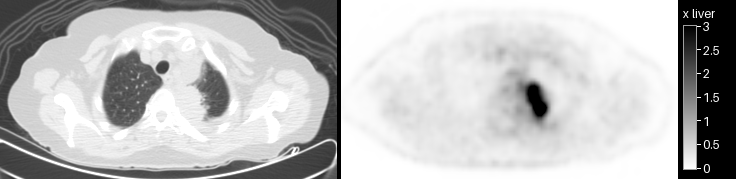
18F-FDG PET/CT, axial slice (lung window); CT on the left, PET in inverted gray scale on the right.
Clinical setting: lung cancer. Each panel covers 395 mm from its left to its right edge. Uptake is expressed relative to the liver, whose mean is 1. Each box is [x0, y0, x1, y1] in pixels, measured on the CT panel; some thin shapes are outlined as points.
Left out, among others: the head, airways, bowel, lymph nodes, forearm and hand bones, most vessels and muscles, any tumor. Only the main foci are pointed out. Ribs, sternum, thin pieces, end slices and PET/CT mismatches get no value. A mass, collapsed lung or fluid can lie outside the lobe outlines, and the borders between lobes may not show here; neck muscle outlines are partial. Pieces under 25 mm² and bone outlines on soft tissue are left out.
The slice passes through the chest.
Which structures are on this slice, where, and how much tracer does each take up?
Outlined structures:
- Left upper lobe: [195, 60, 230, 122]; mean uptake 0.3 times the liver's
- Right upper lobe: [101, 50, 162, 128]; mean uptake 0.2 times the liver's
- Left deep back muscles: [162, 128, 183, 144]; mean uptake 0.6 times the liver's
- Right deep back muscles: [136, 127, 155, 143]; mean uptake 0.4 times the liver's
- Left clavicle: [182, 37, 195, 50]
- Right clavicle: [143, 40, 150, 48]
- Left humerus: [283, 93, 291, 103]
- Left scapula: [249, 91, 287, 141]; mean uptake 0.3 times the liver's
- Right scapula: outline 61,93 70,98 78,113 97,130 85,123 78,123 72,132 73,145 67,142 68,130 64,121 66,111 54,100; mean uptake 0.3 times the liver's
- Sternum: [143, 26, 189, 42]
- Vertebrae (parts of two levels): [151, 89, 174, 109] and outline 154,109 157,109 154,115 160,124 170,113 182,132 177,133 169,125 158,129 154,124 140,128 140,124 149,117; mean uptake 0.7 times the liver's
- Right ribs: [112, 42, 129, 59] and [96, 99, 101, 110] and [146, 106, 149, 114] and [101, 122, 108, 130] and [115, 129, 127, 138]
- Left ribs: [204, 44, 225, 75] and [229, 100, 236, 114] and outline 176,108 178,108 180,115 187,123 206,137 206,140 200,140 187,132 183,132 184,128 173,116 and [218, 124, 227, 132]
There is a focus of increased uptake in the chest, left of the midline, next to the left upper lobe (peak above 3 times the liver's mean, the top of the scale), at [177, 81, 207, 123].